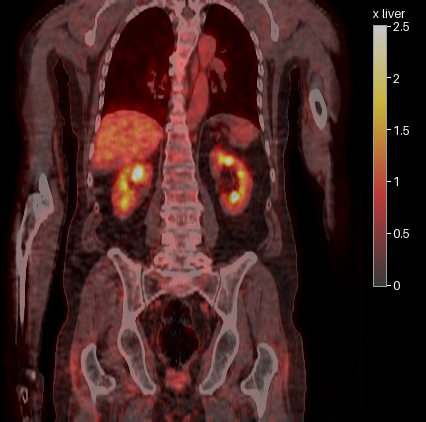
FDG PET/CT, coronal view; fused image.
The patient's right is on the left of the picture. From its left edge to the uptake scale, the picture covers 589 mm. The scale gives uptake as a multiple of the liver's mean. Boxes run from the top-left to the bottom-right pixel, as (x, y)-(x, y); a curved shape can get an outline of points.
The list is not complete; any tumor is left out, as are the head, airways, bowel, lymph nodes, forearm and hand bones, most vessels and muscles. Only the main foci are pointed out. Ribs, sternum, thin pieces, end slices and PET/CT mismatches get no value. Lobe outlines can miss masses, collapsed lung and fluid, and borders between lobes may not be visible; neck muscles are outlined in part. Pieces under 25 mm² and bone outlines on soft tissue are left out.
The plane lies in the back part of the trunk.
The left kidney is at (209, 150)-(252, 215), about 1.1 x liver. The right kidney is at (111, 166)-(151, 221), about 1.4 x liver. Liver (92, 109)-(162, 174): here 1.0 times the whole liver's mean. The lower lobe of the left lung is at (206, 84)-(259, 127), about 0.3 x liver. Lower lobe of the right lung, (102, 56)-(168, 124), about 0.4 x liver. Middle lobe of the right lung at (105, 78)-(133, 93). Upper lobe of the left lung, (205, 6)-(257, 96), about 0.2 x liver. The upper lobe of the right lung is at (107, 6)-(173, 80), about 0.3 x liver. Spleen (209, 116)-(258, 146): about 0.6 x liver. Aorta (188, 34)-(215, 130): about 0.7 x liver. Pulmonary artery: (211, 59)-(223, 74). Left gluteus medius (244, 266)-(278, 343): about 0.2 x liver. Right gluteus medius, (79, 259)-(116, 343), about 0.3 x liver. The left gluteus minimus is at (239, 300)-(250, 337). Right gluteus minimus: (108, 328)-(114, 340) and (117, 303)-(120, 318). Left psoas muscle, (201, 188)-(216, 246), about 0.2 x liver. The right psoas muscle is at (147, 184)-(160, 243), about 0.3 x liver. The left iliac bone and ischium are at outline (245, 253) (255, 253) (256, 262) (245, 272) (237, 291) (235, 319) (239, 341) (237, 352) (231, 359) (226, 369) (224, 380) (219, 384) (219, 387) (216, 387) (212, 393) (200, 393) (199, 384) (209, 374) (213, 350) (218, 334) (224, 324) (224, 319) (218, 315) (214, 308) (221, 283) (221, 269) (233, 266), about 0.2 x liver. Right pelvic bone, outline (112, 247) (123, 253) (130, 263) (140, 266) (139, 280) (143, 308) (137, 313) (134, 321) (143, 344) (144, 365) (150, 380) (154, 384) (154, 393) (143, 393) (139, 384) (133, 380) (128, 363) (122, 353) (119, 352) (117, 346) (119, 328) (122, 324) (124, 291) (117, 269) (107, 255) (108, 250) (111, 250), about 0.2 x liver. Sacrum (141, 266)-(219, 305): about 0.4 x liver. Left femur (241, 344)-(277, 421): about 0.1 x liver. The right femur is at (81, 344)-(114, 402), about 0.2 x liver. Left humerus, (309, 88)-(326, 127), about 0.1 x liver. Right humerus (37, 172)-(53, 212): about 0.1 x liver. The left scapula is at outline (260, 0) (267, 0) (273, 21) (278, 28) (278, 37) (276, 40) (273, 40) (271, 37) (271, 19) (268, 15) (268, 9) (265, 8). Right scapula at outline (103, 0) (115, 0) (115, 2) (111, 2) (110, 5) (107, 5) (99, 13) (96, 19) (94, 43) (88, 46) (85, 34) (95, 27) (95, 19) (99, 9) (103, 5). Vertebrae (parts of 15 levels) (164, 0)-(184, 12) and (189, 0)-(206, 8) and (176, 13)-(200, 33) and (177, 31)-(198, 46) and (176, 47)-(192, 58) and (176, 59)-(184, 71) and (174, 88)-(181, 90) and (176, 94)-(180, 99) and (172, 100)-(183, 115) and (167, 116)-(185, 130) and (166, 131)-(190, 146) and (164, 150)-(193, 165) and (162, 169)-(196, 187) and (164, 191)-(199, 205) and (164, 209)-(199, 227) and (162, 234)-(201, 249) and (155, 253)-(209, 271): about 0.5 x liver. The right ribs are at (151, 0)-(165, 5) and outline (137, 6) (146, 6) (146, 8) (142, 8) (141, 12) (139, 12) (138, 15) (135, 15) (134, 18) (129, 18) (128, 21) (126, 21) (130, 13) (132, 13) (133, 9) (136, 9) and (170, 16)-(175, 21) and (111, 34)-(118, 46) and (106, 53)-(110, 62) and (103, 66)-(107, 74) and (100, 81)-(104, 93) and (99, 97)-(103, 108) and (95, 116)-(99, 130) and (89, 144)-(93, 158) and (88, 172)-(91, 187) and (95, 203)-(97, 212). Left ribs at outline (209, 0) (223, 0) (224, 3) (229, 3) (230, 6) (235, 6) (235, 8) (238, 9) (239, 15) (242, 16) (243, 21) (241, 21) (237, 15) (234, 15) (230, 8) (226, 8) (225, 5) (220, 5) (219, 2) (209, 2) and (199, 13)-(204, 24) and (251, 31)-(257, 43) and (256, 50)-(261, 62) and (258, 66)-(262, 74) and (257, 81)-(261, 90) and (257, 97)-(261, 108) and (260, 116)-(263, 130) and (265, 141)-(269, 155) and (271, 169)-(274, 180) and (266, 200)-(270, 208).
On PET there is increased uptake at (225, 159)-(231, 165) and (231, 194)-(237, 199), in or next to the left kidney (brightest of these: peak above the display maximum of 2.5 x liver). Increased uptake in or close to the right kidney lies at (122, 184)-(124, 187) and (133, 166)-(141, 180); brightest of these: peak above the display maximum of 2.5 x liver.